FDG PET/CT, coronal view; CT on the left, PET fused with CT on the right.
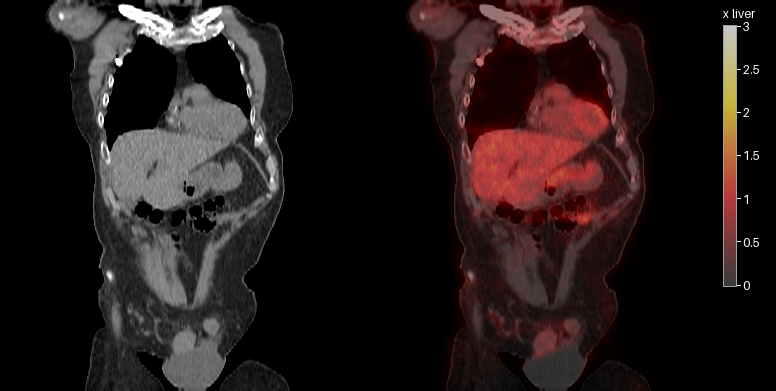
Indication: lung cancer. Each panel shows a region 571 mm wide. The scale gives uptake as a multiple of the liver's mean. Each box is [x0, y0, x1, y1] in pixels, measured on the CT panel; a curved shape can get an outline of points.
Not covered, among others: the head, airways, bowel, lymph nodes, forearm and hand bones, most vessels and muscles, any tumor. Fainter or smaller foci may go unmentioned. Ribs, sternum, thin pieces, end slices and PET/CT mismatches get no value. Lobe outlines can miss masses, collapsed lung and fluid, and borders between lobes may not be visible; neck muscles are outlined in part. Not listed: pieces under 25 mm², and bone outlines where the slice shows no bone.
The plane lies in the front part of the trunk.
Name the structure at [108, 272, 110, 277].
Right ilium.
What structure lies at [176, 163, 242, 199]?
Stomach, mean uptake 0.8 times the liver's.
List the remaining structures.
Left clavicle: [192, 9, 220, 27]
Right upper lobe: [108, 38, 175, 108]; mean uptake 0.2 times the liver's
Left ribs: [217, 25, 221, 33] and [228, 41, 233, 49] and [240, 66, 243, 74] and [247, 84, 251, 96] and [250, 109, 254, 121]
Left upper lobe: [185, 38, 249, 118]; mean uptake 0.2 times the liver's
Liver: [110, 128, 226, 209]; here 1.0 times the whole liver's mean
Myocardium: [211, 103, 246, 134]
Right clavicle: [120, 6, 172, 33]; mean uptake 0.4 times the liver's
Right ventricle: [177, 84, 233, 140]; mean uptake 0.7 times the liver's
Left ventricle: [219, 106, 240, 130]; mean uptake 0.8 times the liver's
Right atrium: [166, 97, 177, 112]
Sternum: [163, 25, 201, 43]
Right ribs: [138, 28, 148, 33] and [116, 59, 119, 65] and [109, 75, 112, 87] and [103, 94, 108, 105] and [99, 113, 102, 127] and [101, 144, 108, 155]
Right middle lobe: [104, 97, 169, 146]; mean uptake 0.2 times the liver's
Gallbladder: [123, 197, 136, 209]